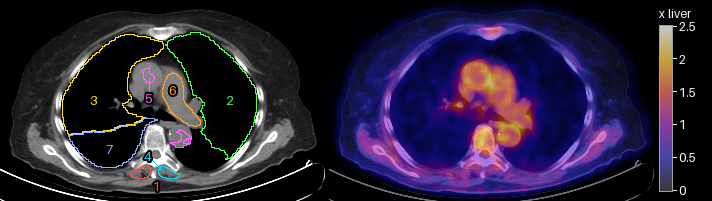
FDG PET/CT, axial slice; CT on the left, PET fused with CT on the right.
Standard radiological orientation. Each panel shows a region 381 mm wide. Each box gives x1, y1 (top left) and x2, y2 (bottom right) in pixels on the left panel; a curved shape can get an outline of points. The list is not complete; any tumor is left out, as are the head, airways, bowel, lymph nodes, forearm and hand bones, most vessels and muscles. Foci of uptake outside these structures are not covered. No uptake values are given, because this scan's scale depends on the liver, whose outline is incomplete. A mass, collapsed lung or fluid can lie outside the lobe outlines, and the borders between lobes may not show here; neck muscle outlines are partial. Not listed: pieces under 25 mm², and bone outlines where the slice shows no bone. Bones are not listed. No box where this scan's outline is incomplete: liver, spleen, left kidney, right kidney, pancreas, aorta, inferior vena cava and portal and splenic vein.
The slice passes through the chest.
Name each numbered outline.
1: right paraspinal muscles
2: upper lobe of the left lung
3: upper lobe of the right lung
4: left paraspinal muscles
5: aorta (part)
6: pulmonary artery
7: lower lobe of the right lung
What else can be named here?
Lower lobe of the left lung: x1=175 y1=131 x2=226 y2=170